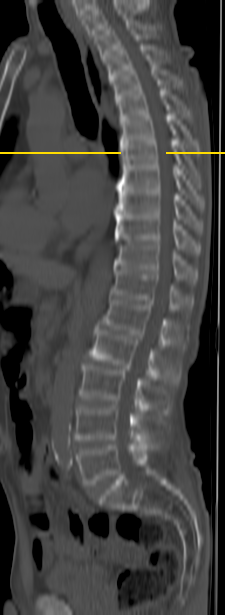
Sagittal CT along the spine; the yellow line, broken over the vertebra, marks the level of the next picture.
The line runs through the body of T7.
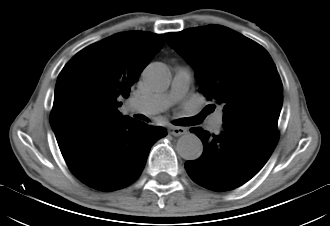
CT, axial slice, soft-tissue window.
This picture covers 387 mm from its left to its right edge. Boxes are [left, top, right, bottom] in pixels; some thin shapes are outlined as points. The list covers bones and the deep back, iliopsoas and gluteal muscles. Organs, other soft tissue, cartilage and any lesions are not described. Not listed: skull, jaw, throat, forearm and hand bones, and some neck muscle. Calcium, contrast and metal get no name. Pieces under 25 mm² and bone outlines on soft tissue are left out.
[{"structure": "part of T6", "location": "[158, 197, 163, 207]"}, {"structure": "T7 vertebra", "location": "[149, 143, 177, 175] and [144, 182, 181, 196]"}, {"structure": "left 4th rib", "location": "[245, 33, 266, 46]"}, {"structure": "left 5th rib", "location": "[278, 68, 288, 87]"}, {"structure": "left 6th rib", "location": "[278, 108, 289, 131]"}, {"structure": "left 7th rib", "location": "outline 269,161 274,161 273,165 255,188 244,196 226,198 253,178"}, {"structure": "right 4th rib", "location": "[73, 39, 94, 51]"}, {"structure": "right 5th rib", "location": "[51, 61, 63, 77]"}, {"structure": "right 6th rib", "location": "[45, 89, 53, 110]"}, {"structure": "right 7th rib", "location": "[48, 134, 65, 173]"}, {"structure": "sternum", "location": "[155, 19, 183, 32]"}, {"structure": "left scapula", "location": "outline 305,138 310,138 305,148 295,154 284,167 273,171 278,165 288,160 296,150 299,142"}, {"structure": "right scapula", "location": "outline 19,131 31,139 34,147 52,166 51,167 43,163 35,152 21,140 18,134"}, {"structure": "left deep back muscles", "location": "[166, 193, 202, 210]"}, {"structure": "right deep back muscles", "location": "[126, 192, 156, 208]"}]